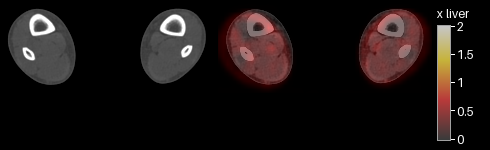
18F-FDG PET/CT, axial slice (bone window); CT on the left, PET fused with CT on the right.
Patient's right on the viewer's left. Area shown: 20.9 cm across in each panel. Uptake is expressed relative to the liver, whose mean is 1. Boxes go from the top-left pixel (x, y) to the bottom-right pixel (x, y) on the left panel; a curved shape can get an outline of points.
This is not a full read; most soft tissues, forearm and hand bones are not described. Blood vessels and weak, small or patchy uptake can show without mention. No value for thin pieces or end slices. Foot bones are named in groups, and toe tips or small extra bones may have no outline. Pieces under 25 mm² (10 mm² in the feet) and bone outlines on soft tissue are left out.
The slice passes through the lower legs.
Structures:
- Left fibula: (180, 44) to (192, 57)
- Right fibula: (22, 46) to (35, 60)
- Left tibia: (159, 14) to (186, 36); about 0.1 x liver
- Right tibia: (28, 13) to (54, 36); about 0.2 x liver